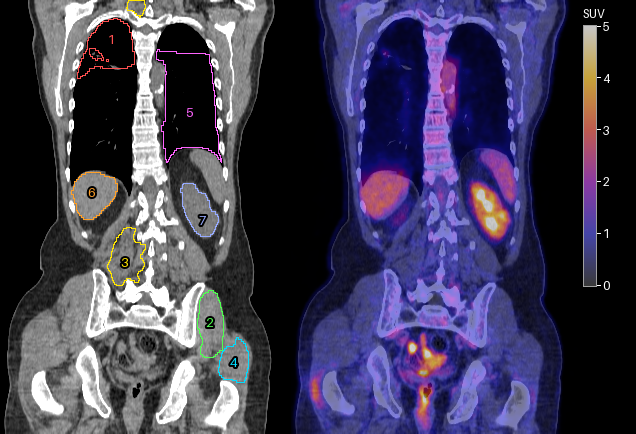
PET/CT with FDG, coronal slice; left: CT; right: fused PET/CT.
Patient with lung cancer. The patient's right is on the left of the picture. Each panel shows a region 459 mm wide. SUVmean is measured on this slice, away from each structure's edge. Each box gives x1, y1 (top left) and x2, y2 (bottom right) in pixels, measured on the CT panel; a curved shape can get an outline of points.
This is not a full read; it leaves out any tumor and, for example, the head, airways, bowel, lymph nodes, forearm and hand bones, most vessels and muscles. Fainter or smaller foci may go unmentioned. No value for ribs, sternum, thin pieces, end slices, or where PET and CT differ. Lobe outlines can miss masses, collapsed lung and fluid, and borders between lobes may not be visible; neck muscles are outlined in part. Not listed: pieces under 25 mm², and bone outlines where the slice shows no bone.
The plane lies in the back part of the trunk.
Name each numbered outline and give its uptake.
1: right upper lobe, SUVmean 0.5
2: left gluteus medius, SUVmean 0.7
3: right deep back muscles, SUVmean 0.8
4: left gluteus maximus, SUVmean 0.7
5: left lower lobe, SUVmean 0.6
6: liver, SUVmean 2.5
7: left kidney, SUVmean 4.3
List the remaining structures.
Right lower lobe: x1=69 y1=65 x2=135 y2=192; SUVmean 0.7
Left upper lobe: x1=157 y1=23 x2=207 y2=53; SUVmean 0.4
Spleen: x1=190 y1=149 x2=223 y2=203; SUVmean 2.1
Aorta: x1=151 y1=61 x2=164 y2=108; SUVmean 2.1
Left deep back muscles: x1=155 y1=244 x2=187 y2=285 and x1=153 y1=0 x2=171 y2=17; SUVmean 0.9
Right gluteus maximus: x1=23 y1=311 x2=62 y2=373 and x1=55 y1=427 x2=61 y2=433; SUVmean 0.7
Right gluteus medius: x1=59 y1=272 x2=92 y2=336; SUVmean 0.7
Left hip bone: x1=156 y1=360 x2=194 y2=422; SUVmean 0.9
Left ilium: x1=177 y1=283 x2=203 y2=347; SUVmean 1.1
Right hip bone: x1=76 y1=344 x2=109 y2=417; SUVmean 0.9
Right ilium: x1=86 y1=269 x2=108 y2=336; SUVmean 1.1
Sacrum: x1=104 y1=295 x2=180 y2=338 and x1=116 y1=290 x2=139 y2=301; SUVmean 1.1
Left clavicle: x1=210 y1=0 x2=221 y2=1
Right clavicle: x1=90 y1=0 x2=95 y2=3
Left femur: x1=205 y1=381 x2=237 y2=429; SUVmean 0.4
Right femur: x1=31 y1=371 x2=62 y2=414; SUVmean 0.5
Left scapula: outline 229,21 233,21 234,23 234,27 230,37 233,82 230,98 231,120 227,122 226,118 227,112 230,108 230,91 232,87 230,49 229,42 224,33 218,31 214,27 214,25 225,25 and x1=235 y1=0 x2=254 y2=11; SUVmean 0.7
Right scapula: outline 85,0 89,0 90,2 92,2 92,10 89,15 85,15 84,17 79,18 78,20 76,20 73,23 68,32 65,42 65,48 61,65 61,75 59,81 59,99 61,102 61,115 57,115 57,111 55,106 55,86 58,73 58,65 65,43 65,7 66,5 71,4 72,2 75,2 76,4 83,4; SUVmean 0.8
Vertebrae (parts of 17 levels): x1=149 y1=0 x2=151 y2=3 and x1=145 y1=5 x2=152 y2=17 and outline 126,9 139,19 156,21 165,14 170,14 170,18 167,19 166,24 154,29 147,22 141,25 130,22 124,11 and x1=135 y1=33 x2=153 y2=50 and x1=135 y1=51 x2=152 y2=66 and x1=137 y1=67 x2=150 y2=80 and x1=138 y1=81 x2=150 y2=94 and x1=135 y1=97 x2=153 y2=111 and x1=132 y1=114 x2=156 y2=129 and x1=132 y1=130 x2=158 y2=147 and x1=133 y1=148 x2=161 y2=168 and x1=133 y1=167 x2=164 y2=183 and x1=155 y1=190 x2=164 y2=206 and outline 140,192 142,193 146,202 145,219 143,219 144,207 139,203 131,205 133,200 138,199 and x1=135 y1=211 x2=141 y2=224 and x1=159 y1=211 x2=176 y2=226 and x1=157 y1=213 x2=158 y2=219 and x1=142 y1=221 x2=160 y2=241 and x1=136 y1=232 x2=140 y2=240 and x1=161 y1=232 x2=165 y2=241 and x1=148 y1=242 x2=153 y2=256 and x1=178 y1=242 x2=182 y2=249 and x1=163 y1=253 x2=165 y2=259 and x1=145 y1=260 x2=153 y2=277 and x1=128 y1=278 x2=164 y2=296; SUVmean 1.6
Right ribs: outline 116,11 123,12 125,17 104,18 87,32 94,19 108,12 and x1=132 y1=30 x2=134 y2=38 and x1=76 y1=44 x2=82 y2=53 and x1=73 y1=60 x2=78 y2=71 and x1=69 y1=79 x2=74 y2=89 and x1=69 y1=98 x2=73 y2=111 and x1=69 y1=121 x2=73 y2=133 and x1=67 y1=142 x2=70 y2=154 and x1=65 y1=169 x2=68 y2=180 and x1=132 y1=176 x2=134 y2=180 and x1=69 y1=200 x2=73 y2=212 and x1=82 y1=232 x2=86 y2=236
Left ribs: outline 176,16 177,18 193,19 201,29 192,24 185,24 184,22 171,22 171,19 175,18 and x1=155 y1=32 x2=159 y2=39 and x1=207 y1=40 x2=214 y2=52 and x1=211 y1=60 x2=217 y2=69 and x1=214 y1=79 x2=220 y2=89 and x1=216 y1=98 x2=221 y2=110 and x1=216 y1=119 x2=221 y2=131 and x1=219 y1=142 x2=223 y2=154 and x1=223 y1=169 x2=227 y2=180 and x1=224 y1=200 x2=228 y2=212 and x1=219 y1=237 x2=223 y2=243
On PET there is increased uptake at x1=183 y1=188 x2=202 y2=212, x1=193 y1=216 x2=207 y2=233 and x1=206 y1=213 x2=212 y2=219, in or next to the left kidney (brightest of these: peak above SUV 5, the top of the scale).
Further areas of uptake in the abdomen or pelvis: x1=118 y1=343 x2=124 y2=352, x1=132 y1=350 x2=139 y2=357, x1=130 y1=392 x2=135 y2=405 and x1=128 y1=371 x2=135 y2=375; highest among them: peak above SUV 5, the top of the scale.